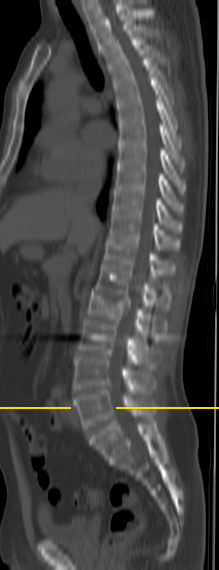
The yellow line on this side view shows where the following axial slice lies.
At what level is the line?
The slice is at L5.
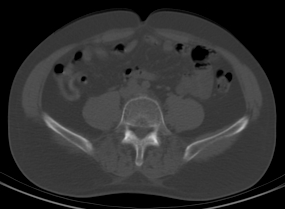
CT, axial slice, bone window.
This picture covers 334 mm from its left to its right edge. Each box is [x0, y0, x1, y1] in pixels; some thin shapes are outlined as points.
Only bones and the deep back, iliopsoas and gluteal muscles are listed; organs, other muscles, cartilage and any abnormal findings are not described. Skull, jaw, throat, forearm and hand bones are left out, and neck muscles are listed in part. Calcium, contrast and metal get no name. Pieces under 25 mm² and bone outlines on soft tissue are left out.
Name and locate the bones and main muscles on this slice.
Anatomy:
L5 vertebra: [116, 97, 170, 165]
Left ilium: outline 242,118 246,118 247,123 239,132 209,144 188,160 183,157 190,144 220,133
Right ilium: outline 43,115 81,136 91,147 86,152 71,143 49,127
Left deep back muscles: [145, 146, 180, 178]
Right deep back muscles: [96, 141, 133, 175]
Left gluteus medius: [200, 139, 234, 159]
Right gluteus medius: [51, 135, 76, 151]
Left psoas: [166, 96, 200, 129]
Right psoas: [85, 92, 119, 128]